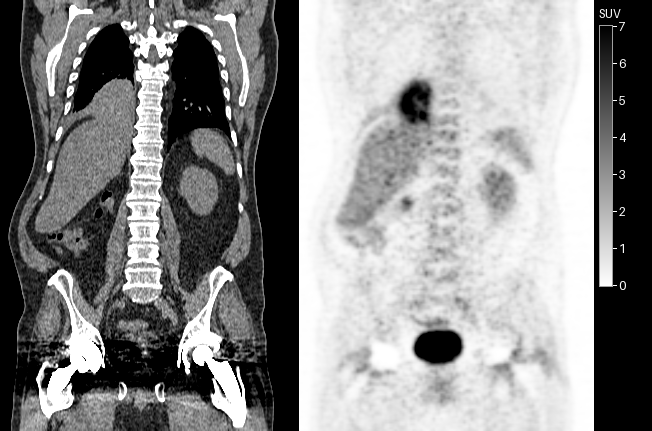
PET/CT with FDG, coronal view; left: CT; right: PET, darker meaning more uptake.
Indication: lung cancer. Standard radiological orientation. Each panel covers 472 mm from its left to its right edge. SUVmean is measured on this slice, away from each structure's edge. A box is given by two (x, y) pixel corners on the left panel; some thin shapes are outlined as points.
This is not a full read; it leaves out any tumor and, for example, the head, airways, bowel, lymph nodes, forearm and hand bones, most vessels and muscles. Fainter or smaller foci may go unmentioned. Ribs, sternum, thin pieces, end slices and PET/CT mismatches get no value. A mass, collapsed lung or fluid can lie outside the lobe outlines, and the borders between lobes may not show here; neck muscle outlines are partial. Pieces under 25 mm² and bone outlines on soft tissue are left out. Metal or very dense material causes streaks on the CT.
The plane lies in the back part of the trunk.
| Structure | Location | Uptake |
|---|---|---|
| left kidney | (180, 165)-(217, 213) | SUVmean 2.9 |
| liver | (35, 120)-(125, 231) | - |
| left lower lobe | (167, 56)-(229, 147) | - |
| right lower lobe | outline (105, 67) (121, 67) (122, 71) (132, 67) (131, 78) (127, 78) (125, 74) (120, 76) (122, 71) (119, 70) (116, 76) (104, 81) (93, 92) (91, 98) (75, 108) (74, 99) (78, 91) (81, 73) (86, 73) (92, 69) (104, 69) | - |
| left upper lobe | (173, 28)-(217, 76) | SUVmean 0.5 |
| right upper lobe | (81, 24)-(132, 72) | SUVmean 0.5 |
| spleen | (191, 129)-(234, 173) | - |
| left iliac vein | (154, 296)-(177, 323) | SUVmean 2.4 |
| left deep back muscles | (155, 0)-(173, 33) | SUVmean 1.2 |
| right deep back muscles | (129, 0)-(149, 35) | SUVmean 1.1 |
| left gluteus medius | (218, 281)-(248, 340) | SUVmean 0.8 |
| right gluteus medius | (35, 287)-(59, 342) | SUVmean 0.8 |
| left gluteus minimus | (209, 309)-(224, 338) | SUVmean 1.1 |
| right gluteus minimus | (59, 300)-(70, 340) | SUVmean 0.7 |
| left psoas | (161, 199)-(177, 280) | SUVmean 1.0 |
| left iliopsoas | (184, 283)-(210, 318) | SUVmean 0.8 |
| right iliopsoas | outline (123, 199) (126, 206) (126, 216) (124, 219) (125, 231) (119, 274) (116, 282) (102, 302) (97, 323) (90, 323) (74, 303) (75, 283) (79, 285) (81, 295) (91, 304) (106, 280) (109, 240) (120, 202) | SUVmean 0.9 |
| left hip bone | outline (216, 266) (222, 266) (232, 275) (231, 280) (225, 280) (217, 290) (208, 315) (208, 331) (218, 337) (218, 348) (199, 342) (188, 350) (186, 366) (184, 364) (177, 366) (178, 345) (184, 328) (190, 320) (197, 316) (197, 313) (206, 303) (211, 291) (209, 288) (209, 274) | SUVmean 0.9 |
| left inferior pubic (ischiopubic) ramus | (155, 382)-(163, 402) | SUVmean 1.1 |
| right hip bone | outline (61, 268) (66, 270) (71, 277) (73, 303) (83, 315) (83, 318) (94, 326) (100, 335) (104, 366) (100, 366) (97, 370) (95, 362) (89, 355) (72, 353) (66, 342) (72, 333) (70, 309) (56, 285) (48, 284) (49, 277) | SUVmean 0.8 |
| right inferior pubic (ischiopubic) ramus | (118, 382)-(126, 400) | - |
| sacrum | (131, 296)-(156, 303) | - |
| left femur | (192, 343)-(245, 428) | SUVmean 0.6 |
| right femur | (37, 341)-(103, 417) | SUVmean 0.5 |
| left scapula | outline (224, 13) (233, 13) (234, 15) (235, 36) (245, 60) (248, 87) (242, 106) (239, 104) (239, 96) (242, 89) (243, 71) (239, 52) (236, 48) (235, 36) (227, 21) (216, 20) (213, 16) (223, 15) | SUVmean 0.8 |
| right scapula | outline (71, 4) (75, 4) (81, 9) (89, 9) (91, 12) (78, 14) (72, 19) (67, 28) (59, 57) (53, 69) (53, 95) (50, 95) (46, 74) (46, 60) (48, 52) (64, 36) | SUVmean 0.9 |
| vertebrae (parts of 17 levels) | (150, 0)-(152, 6) and (150, 13)-(152, 23) and (133, 22)-(135, 29) and (147, 26)-(155, 36) and (134, 32)-(170, 50) and (140, 49)-(147, 57) and (157, 49)-(165, 57) and (141, 64)-(165, 78) and (138, 81)-(163, 95) and (136, 96)-(161, 110) and (136, 112)-(161, 125) and (133, 127)-(161, 141) and (131, 142)-(161, 160) and (131, 161)-(161, 179) and (127, 180)-(160, 200) and (127, 202)-(158, 218) and (129, 223)-(158, 241) and (128, 244)-(157, 263) and (123, 268)-(161, 288) | SUVmean 2.0 |
| right ribs | (120, 22)-(130, 29) and (87, 28)-(99, 38) and (129, 36)-(133, 42) and (79, 43)-(85, 53) and (134, 49)-(139, 55) and (73, 58)-(80, 68) and (136, 60)-(142, 76) and (70, 73)-(76, 81) and (67, 86)-(72, 95) and (65, 101)-(69, 113) and (56, 126)-(61, 140) and (47, 159)-(50, 170) and (39, 195)-(41, 198) | - |
| left ribs | (173, 21)-(186, 27) and (197, 26)-(212, 35) and (170, 34)-(177, 42) and (213, 41)-(220, 51) and (166, 47)-(171, 55) and (218, 56)-(224, 66) and (164, 60)-(167, 70) and (221, 71)-(226, 81) and (224, 86)-(228, 98) and (225, 105)-(229, 119) and (231, 131)-(235, 145) and (237, 163)-(240, 175) and (239, 202)-(241, 211) | - |
Increased uptake in the chest, right of the midline covers (98, 81)-(132, 125) (peak above SUV 7, the top of the scale).
There is increased uptake at (114, 330)-(162, 364) and (104, 201)-(110, 205) (highest among them: peak above SUV 7, the top of the scale).